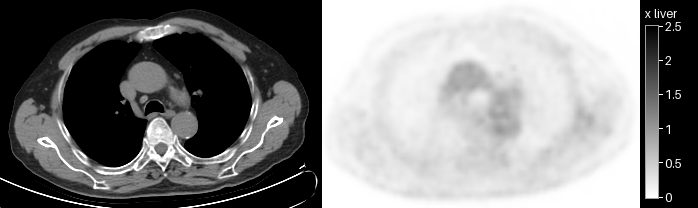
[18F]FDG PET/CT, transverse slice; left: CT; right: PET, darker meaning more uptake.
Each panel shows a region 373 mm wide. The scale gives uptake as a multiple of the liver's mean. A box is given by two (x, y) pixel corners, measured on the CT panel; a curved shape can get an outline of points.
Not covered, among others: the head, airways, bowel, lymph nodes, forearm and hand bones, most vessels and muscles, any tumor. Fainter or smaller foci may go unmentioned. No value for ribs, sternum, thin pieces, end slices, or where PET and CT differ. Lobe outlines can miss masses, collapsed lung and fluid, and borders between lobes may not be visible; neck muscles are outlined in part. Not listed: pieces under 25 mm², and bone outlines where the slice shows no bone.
The slice passes through the chest.
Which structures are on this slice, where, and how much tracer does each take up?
[{"structure": "left lower lobe", "location": "(185, 124)-(237, 156)", "uptake": "mean uptake 0.2 times the liver's"}, {"structure": "right lower lobe", "location": "outline (140, 139) (138, 151) (132, 159) (122, 165) (106, 165) (106, 163) (118, 160) (124, 156) (137, 145)"}, {"structure": "left upper lobe", "location": "(155, 34)-(250, 134)", "uptake": "mean uptake 0.2 times the liver's"}, {"structure": "right upper lobe", "location": "(64, 42)-(145, 164)", "uptake": "mean uptake 0.2 times the liver's"}, {"structure": "aorta", "location": "(130, 62)-(166, 92) and (171, 111)-(197, 138)", "uptake": "mean uptake 0.8 times the liver's"}, {"structure": "left deep back muscles", "location": "(169, 162)-(191, 176)", "uptake": "mean uptake 0.4 times the liver's"}, {"structure": "right deep back muscles", "location": "(135, 164)-(159, 179)", "uptake": "mean uptake 0.3 times the liver's"}, {"structure": "left scapula", "location": "outline (273, 117) (282, 120) (265, 132) (261, 143) (256, 148) (245, 152) (237, 160) (234, 165) (236, 174) (219, 176) (223, 169) (231, 166) (243, 152) (253, 148) (260, 141) (268, 122)"}, {"structure": "right scapula", "location": "outline (43, 137) (49, 138) (56, 145) (60, 155) (72, 167) (86, 172) (97, 181) (103, 181) (106, 187) (94, 187) (93, 180) (87, 174) (69, 167) (53, 147) (42, 145) (38, 139)"}, {"structure": "sternum", "location": "(140, 25)-(168, 41)"}, {"structure": "vertebrae (parts of two levels)", "location": "(147, 118)-(172, 143) and (135, 144)-(160, 170) and (164, 144)-(190, 166) and (151, 155)-(174, 169)"}, {"structure": "right ribs", "location": "(59, 123)-(70, 142) and outline (144, 141) (146, 151) (134, 167) (117, 174) (107, 174) (100, 171) (104, 167) (120, 167) (133, 161) (142, 149) and (75, 151)-(87, 164)"}, {"structure": "left ribs", "location": "(244, 72)-(253, 87) and (250, 103)-(256, 118) and (240, 128)-(250, 142) and outline (176, 140) (187, 153) (197, 158) (210, 158) (225, 151) (232, 153) (226, 160) (219, 162) (190, 162) (177, 151)"}]